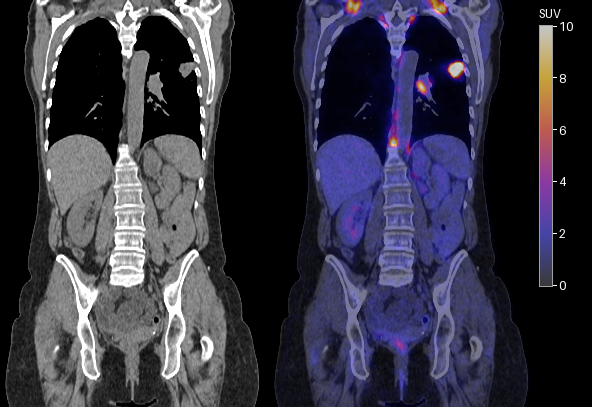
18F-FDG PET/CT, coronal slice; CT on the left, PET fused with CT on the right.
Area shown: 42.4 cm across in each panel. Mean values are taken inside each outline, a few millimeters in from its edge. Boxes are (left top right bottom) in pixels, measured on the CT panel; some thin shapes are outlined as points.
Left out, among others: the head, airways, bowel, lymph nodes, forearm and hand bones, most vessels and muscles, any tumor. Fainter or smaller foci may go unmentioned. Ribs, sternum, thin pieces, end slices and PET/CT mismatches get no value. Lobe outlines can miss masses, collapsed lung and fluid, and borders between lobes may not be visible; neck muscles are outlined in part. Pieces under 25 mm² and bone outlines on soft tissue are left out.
The plane lies in the middle of the trunk.
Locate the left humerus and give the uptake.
At (198 0 220 16); mean SUV 0.5.
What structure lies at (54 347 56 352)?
Right femur.
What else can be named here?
Left gluteus minimus: (184 313 191 323)
Right psoas muscle: (95 189 113 256); mean SUV 1.0
Lower lobe of the left lung: (142 88 200 149) and (145 90 149 97); mean SUV 0.4, well below the liver
Liver: (48 135 110 213); mean SUV 1.9
Left iliac bone, acetabulum and ischium: outline 191,249 197,251 197,256 194,257 183,276 179,293 180,312 185,324 185,331 179,343 178,368 169,378 165,378 161,373 165,365 165,336 170,315 164,301 164,291 165,287 178,278 184,257; mean SUV 0.9
Aorta: (127 51 149 149); mean SUV 1.3, below the liver
Right iliac bone and ischium: outline 60,253 72,264 77,278 87,289 88,287 91,294 92,303 86,318 94,339 94,363 99,373 95,380 94,378 89,378 83,372 81,365 76,293 67,270 56,260 57,255; mean SUV 0.8
Right gluteus medius: (48 261 71 318); mean SUV 0.7
Left gluteus medius: (184 257 216 331); mean SUV 0.8
Upper lobe of the left lung: (134 17 196 91); mean SUV 0.4 away from the focus, well below the liver
Left iliacus muscle: (165 259 182 280); mean SUV 1.1
Right kidney: (66 189 102 245); mean SUV 2.0, similar to the liver
Pulmonary artery: (154 86 160 95)
Right ribs: (112 23 117 29) and (62 26 73 40) and (56 45 61 55) and (52 62 56 70) and (50 79 54 87) and (46 99 51 108) and (46 118 48 128) and (45 141 47 149) and (46 169 49 179)
Right scapula: outline 70,11 72,11 72,16 66,18 63,23 57,26 50,39 45,64 44,89 42,89 46,53 52,31 51,19 54,15 60,17 62,13 66,15 and (37 0 48 5); mean SUV 0.8
Sacrum: (109 272 142 286) and (92 287 97 299); mean SUV 0.9
Spleen: (154 135 200 179); mean SUV 1.6, below the liver
Right iliacus muscle: (74 264 91 282)
Left paraspinal muscles: (131 0 147 8); mean SUV 1.0
Left kidney: (154 165 180 207) and (143 150 160 175); mean SUV 1.9, similar to the liver
Left scapula: outline 183,4 191,8 197,6 201,13 206,17 210,17 208,38 214,69 213,91 210,102 206,102 209,73 201,39 192,19 180,12 180,6; mean SUV 0.8
Left femur: (201 336 212 359); mean SUV 0.4
Left psoas muscle: (143 188 163 262); mean SUV 1.1
Right paraspinal muscles: (107 0 122 10); mean SUV 1.0
Vertebrae (parts of 11 levels): (123 0 132 10) and (129 8 147 18) and (115 11 124 20) and (118 19 135 38) and (120 39 135 53) and (123 53 130 57) and (116 150 134 166) and (114 167 139 187) and (113 189 143 207) and (115 210 144 230) and (114 233 143 250) and (109 253 143 271); mean SUV 1.3
Right gluteus maximus: (35 302 68 406); mean SUV 0.7
Left gluteus maximus: (197 360 218 404) and (210 306 224 340); mean SUV 0.7
Left ribs: outline 156,9 166,9 167,11 169,11 172,16 178,21 181,27 179,27 176,23 173,22 172,19 168,16 165,16 160,12 156,12 and (136 24 139 29) and (187 38 193 48) and (193 54 197 61) and (195 68 200 76) and (197 86 200 97) and (200 107 204 117) and (200 126 204 136) and (201 150 204 158) and (198 178 202 188) and (195 201 197 207)
Left clavicle: (175 0 185 7)
Right adrenal: (109 173 110 179)
Lower lobe of the right lung: (48 66 122 160); mean SUV 0.4, well below the liver
Upper lobe of the right lung: (54 19 121 89); mean SUV 0.4, well below the liver
Increased uptake in or close to the left kidney lies at (137 144 140 151); SUV up to 5.5 here.
Focal uptake in the left lung field, in or next to the upper lobe of the left lung, at (175 60 196 80): peak above the display maximum of SUV 10. Focal uptake in the lower neck, right of the midline, at (74 0 93 14): peak above the display maximum of SUV 10. Increased uptake in the chest, near the midline, next to the lower lobe of the right lung and the aorta covers (118 109 129 147) (peak above the display maximum of SUV 10). A focus of increased uptake lies in the chest, left of the midline, next to the lower lobe of the left lung and the aorta, at (147 81 157 95); peak above the display maximum of SUV 10. Focal uptake in the lower neck, left of the midline, next to a left rib and the left clavicle, at (156 0 179 14): SUV up to 9.8 here. There is a focus of increased uptake in the chest, left of the midline, next to the upper lobe of the left lung and the spine (SUV up to 7.0 here), at (137 15 147 25).
There is also increased uptake at (128 343 133 346) (SUV up to 4.5 here), outside the named organs.